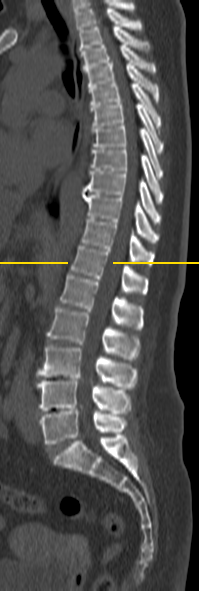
The yellow line on this side view shows where the following axial slice lies.
The line runs through the body of T12.
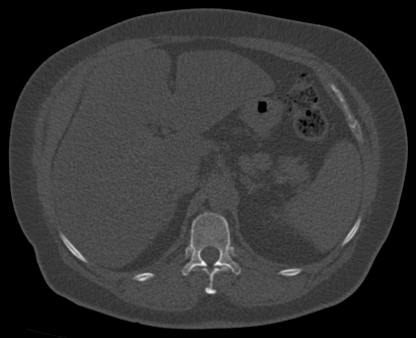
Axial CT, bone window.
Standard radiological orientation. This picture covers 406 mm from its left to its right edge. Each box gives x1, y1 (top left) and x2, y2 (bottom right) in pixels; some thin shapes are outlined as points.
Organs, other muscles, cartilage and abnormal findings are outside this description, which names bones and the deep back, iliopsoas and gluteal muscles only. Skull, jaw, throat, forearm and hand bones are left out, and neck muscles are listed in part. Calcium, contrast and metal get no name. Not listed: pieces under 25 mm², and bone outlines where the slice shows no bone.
| Structure | Location |
|---|---|
| part of T11 | x1=206 y1=284 x2=214 y2=293 and x1=210 y1=268 x2=219 y2=280 |
| T12 vertebra | x1=181 y1=211 x2=240 y2=275 |
| left 9th rib | x1=347 y1=114 x2=360 y2=138 |
| left 10th rib | x1=343 y1=216 x2=360 y2=244 |
| left 11th rib | x1=280 y1=268 x2=302 y2=275 |
| right 10th rib | x1=59 y1=231 x2=86 y2=261 |
| right 11th rib | x1=132 y1=273 x2=152 y2=280 |
| right 12th rib | x1=185 y1=249 x2=189 y2=256 |
| left deep back muscles | x1=218 y1=268 x2=299 y2=303 |
| right deep back muscles | x1=126 y1=268 x2=203 y2=307 |